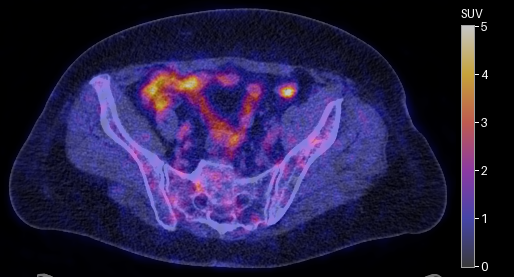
[18F]FDG PET/CT, transverse slice; PET fused with CT.
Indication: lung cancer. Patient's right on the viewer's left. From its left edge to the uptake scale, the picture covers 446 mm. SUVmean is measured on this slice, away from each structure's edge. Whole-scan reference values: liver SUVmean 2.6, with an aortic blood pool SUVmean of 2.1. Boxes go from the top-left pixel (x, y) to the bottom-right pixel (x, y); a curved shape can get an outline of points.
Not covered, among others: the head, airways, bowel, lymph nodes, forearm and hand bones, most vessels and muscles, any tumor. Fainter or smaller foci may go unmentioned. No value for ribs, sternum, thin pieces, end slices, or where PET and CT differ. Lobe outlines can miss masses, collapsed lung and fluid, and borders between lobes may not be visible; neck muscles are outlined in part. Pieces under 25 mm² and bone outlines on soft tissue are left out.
The slice passes through the pelvis.
Anatomy and uptake:
Left iliac artery: (272, 120) to (278, 130)
Right iliac artery: (181, 123) to (191, 135)
Left iliac vein: (265, 128) to (277, 144)
Right iliac vein: (176, 128) to (184, 139)
Right deep back muscles: (187, 222) to (215, 236)
Left gluteus maximus: outline (353, 180) (366, 185) (363, 193) (322, 210) (294, 227) (279, 229) (302, 200); SUVmean about 0.7
Right gluteus maximus: (105, 186) to (150, 221); SUVmean about 0.7
Left gluteus medius: outline (364, 108) (377, 117) (383, 129) (380, 167) (371, 173) (333, 179) (302, 192) (302, 186) (316, 169) (358, 141); SUVmean about 0.8
Right gluteus medius: (65, 116) to (144, 193); SUVmean about 0.8
Left gluteus minimus: outline (347, 103) (363, 108) (354, 138) (337, 155) (316, 162) (339, 135) (342, 111); SUVmean about 0.9
Right gluteus minimus: outline (88, 94) (95, 97) (98, 119) (104, 130) (120, 147) (101, 141) (91, 132) (85, 108); SUVmean about 0.9
Left iliopsoas: (279, 85) to (338, 147); SUVmean about 1.0
Right iliopsoas: (115, 94) to (177, 152); SUVmean about 0.9
Left ilium: outline (338, 99) (341, 99) (340, 118) (334, 141) (307, 166) (283, 215) (268, 224) (268, 210) (278, 178) (276, 166) (312, 132) (325, 106); SUVmean about 1.4
Right ilium: outline (99, 74) (109, 77) (110, 93) (121, 124) (133, 139) (163, 162) (164, 192) (175, 217) (172, 230) (165, 229) (156, 219) (138, 162) (102, 125) (101, 103) (90, 82); SUVmean about 1.3
Sacrum: (164, 158) to (277, 235); SUVmean about 1.4
There is increased uptake outside the named organs at (182, 79) to (195, 88), (283, 88) to (292, 95) and (148, 86) to (156, 94) (highest among them: peak over SUV 5, where the scale ends).